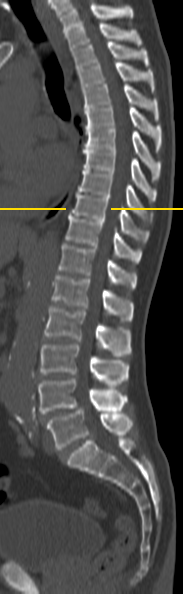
Sagittal CT along the spine; the yellow line, broken over the vertebra, marks the level of the next picture.
The slice is at T10.
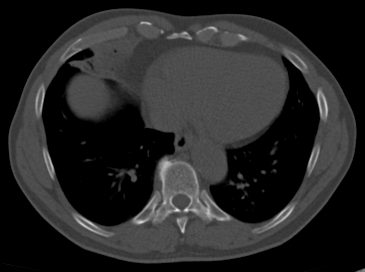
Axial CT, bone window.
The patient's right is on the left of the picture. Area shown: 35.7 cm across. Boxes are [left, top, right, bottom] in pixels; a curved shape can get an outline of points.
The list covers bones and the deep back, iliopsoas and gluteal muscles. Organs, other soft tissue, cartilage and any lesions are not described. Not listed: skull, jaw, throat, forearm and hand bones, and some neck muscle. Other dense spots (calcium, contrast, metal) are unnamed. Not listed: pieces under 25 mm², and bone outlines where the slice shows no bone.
Part of T9 at [176, 215, 187, 231]. T10 vertebra: [153, 160, 210, 222]. Left 6th rib at [285, 51, 307, 73]. Left 7th rib: [317, 89, 327, 120]. Left 8th rib: [307, 146, 318, 176]. Left 9th rib: [251, 205, 293, 233]. Left 10th rib: outline 202,191 231,219 217,219 201,199. Right 6th rib at [60, 41, 81, 60]. Right 7th rib at [36, 85, 44, 117]. Right 8th rib at [43, 148, 53, 179]. Right 9th rib at [73, 214, 113, 236]. The right 10th rib is at outline 156,193 159,193 160,200 148,220 139,224 134,222 134,217 144,209. The left deep back muscles are at [187, 218, 239, 245]. Right deep back muscles at [125, 220, 176, 247].